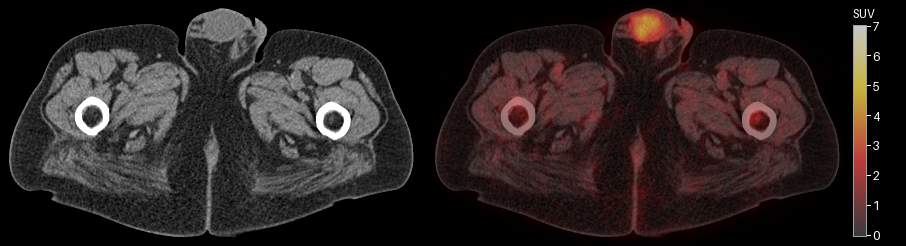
FDG PET/CT, transverse slice; CT on the left, PET fused with CT on the right.
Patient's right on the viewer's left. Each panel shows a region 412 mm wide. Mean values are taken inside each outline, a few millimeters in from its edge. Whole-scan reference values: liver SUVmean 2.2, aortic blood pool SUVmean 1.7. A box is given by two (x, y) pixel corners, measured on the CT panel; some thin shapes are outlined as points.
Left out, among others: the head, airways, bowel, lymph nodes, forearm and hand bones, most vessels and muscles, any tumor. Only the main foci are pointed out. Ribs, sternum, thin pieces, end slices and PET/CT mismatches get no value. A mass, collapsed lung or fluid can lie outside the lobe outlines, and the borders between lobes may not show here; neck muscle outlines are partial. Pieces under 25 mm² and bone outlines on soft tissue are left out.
Upper thighs.
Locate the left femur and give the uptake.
At (316, 102)-(350, 139); SUVmean about 1.2.
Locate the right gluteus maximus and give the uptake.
At (52, 148)-(164, 190); SUVmean about 0.4.
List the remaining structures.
Right femur: (75, 96)-(108, 135); SUVmean about 1.1
Left gluteus maximus: (265, 150)-(365, 192); SUVmean about 0.4
There is a focus of increased uptake in the region below the hip bones, near the midline (peak SUV 4.4 in this picture), at (211, 17)-(229, 35).